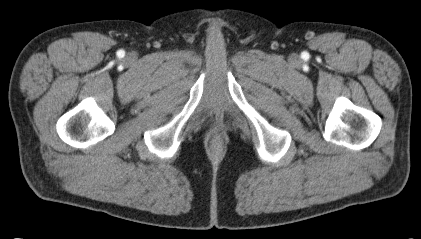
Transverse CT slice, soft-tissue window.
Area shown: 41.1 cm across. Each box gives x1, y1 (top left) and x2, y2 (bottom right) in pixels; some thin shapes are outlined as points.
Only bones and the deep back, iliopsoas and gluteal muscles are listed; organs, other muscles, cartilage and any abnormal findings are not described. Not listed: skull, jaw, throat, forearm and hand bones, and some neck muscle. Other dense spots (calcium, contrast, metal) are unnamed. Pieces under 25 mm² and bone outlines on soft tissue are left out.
Pelvis.
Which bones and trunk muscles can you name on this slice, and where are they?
Left inferior pubic (ischiopubic) ramus and ischium: outline 229,71 247,103 263,120 290,134 290,144 279,160 263,160 258,153 260,141 257,133 229,92. The right inferior pubic (ischiopubic) ramus and ischium are at outline 203,73 202,93 180,128 179,144 173,155 163,158 151,152 144,141 144,133 174,120 188,103 191,88. The left femur is at x1=324 y1=97 x2=381 y2=150. Right femur: x1=56 y1=97 x2=114 y2=148. Left gluteus maximus: x1=238 y1=156 x2=384 y2=212. Right gluteus maximus: x1=52 y1=156 x2=188 y2=212. Left iliopsoas: x1=318 y1=73 x2=344 y2=101. The right iliopsoas is at x1=84 y1=73 x2=111 y2=101.